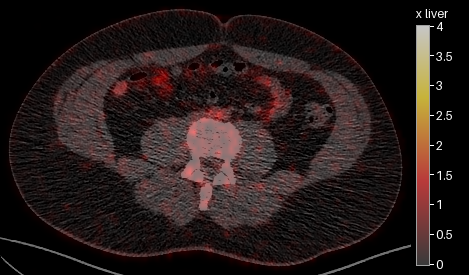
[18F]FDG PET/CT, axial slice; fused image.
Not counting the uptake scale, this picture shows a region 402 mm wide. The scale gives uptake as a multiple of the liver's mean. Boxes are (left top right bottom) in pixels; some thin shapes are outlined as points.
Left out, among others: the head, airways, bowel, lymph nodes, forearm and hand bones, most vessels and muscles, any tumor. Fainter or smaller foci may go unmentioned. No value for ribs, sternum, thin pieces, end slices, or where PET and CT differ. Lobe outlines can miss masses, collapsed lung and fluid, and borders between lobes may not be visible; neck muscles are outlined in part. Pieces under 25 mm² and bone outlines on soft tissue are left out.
The slice passes through the abdomen.
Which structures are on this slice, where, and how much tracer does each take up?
| Structure | Location | Uptake |
|---|---|---|
| left common iliac artery | (222 110 230 118) | - |
| right common iliac artery | (209 107 221 117) | - |
| left paraspinal muscles | (213 181 276 226) | about 0.2 x liver |
| right paraspinal muscles | (137 173 196 221) | about 0.2 x liver |
| left psoas muscle | (239 122 273 170) | about 0.1 x liver |
| right psoas muscle | (143 118 188 161) | about 0.2 x liver |
| vertebrae (parts of two levels) | (182 119 238 183) and (189 170 202 181) and outline 219,173 224,174 227,183 213,184 205,209 200,209 200,188 206,182 212,184 | about 0.5 x liver |